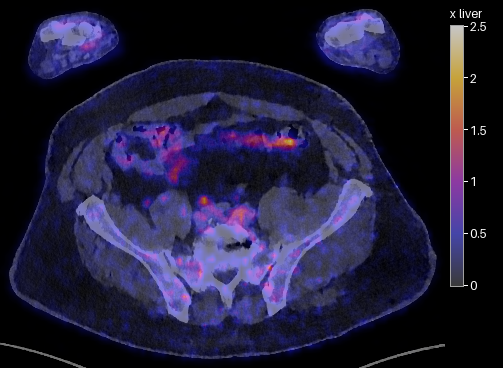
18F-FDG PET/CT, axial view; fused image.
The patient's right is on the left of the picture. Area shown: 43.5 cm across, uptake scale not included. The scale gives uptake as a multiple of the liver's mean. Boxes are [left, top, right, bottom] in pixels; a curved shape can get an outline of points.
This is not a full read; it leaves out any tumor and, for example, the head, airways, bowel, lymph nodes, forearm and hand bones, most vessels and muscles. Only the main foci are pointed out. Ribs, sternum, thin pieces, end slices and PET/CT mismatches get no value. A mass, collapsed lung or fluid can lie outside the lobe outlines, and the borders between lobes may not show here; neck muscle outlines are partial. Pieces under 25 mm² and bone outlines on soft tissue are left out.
Pelvis.
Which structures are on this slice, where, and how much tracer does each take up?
Anatomy and uptake:
- Left iliac artery: [245, 207, 254, 217]
- Right iliac artery: [202, 203, 227, 215]
- Left iliac vein: [230, 209, 250, 226]; about 1.1 x liver
- Right iliac vein: [193, 212, 207, 229]
- Left paraspinal muscles: [235, 289, 261, 320]; about 0.3 x liver
- Right paraspinal muscles: [193, 292, 223, 323]; about 0.2 x liver
- Left gluteus maximus: [301, 289, 340, 308]; about 0.1 x liver
- Left gluteus medius: [293, 204, 372, 292]; about 0.2 x liver
- Right gluteus medius: [76, 229, 161, 302]; about 0.2 x liver
- Left iliopsoas muscle: [258, 180, 343, 237]; about 0.2 x liver
- Right iliopsoas muscle: [107, 193, 190, 248]; about 0.2 x liver
- Left iliac bone: outline 350,178 366,184 371,195 364,196 351,219 301,255 290,273 284,306 268,316 262,289 268,282 282,244 300,240 317,230 338,205 344,184; about 0.5 x liver
- Right iliac bone: outline 90,195 103,200 110,219 133,243 151,252 164,250 170,271 183,284 190,298 187,322 168,314 164,293 137,257 108,242 90,228 83,215 78,214 79,204; about 0.5 x liver
- Sacrum: [167, 243, 280, 306]; about 0.5 x liver
- Vertebra: [210, 224, 244, 237]